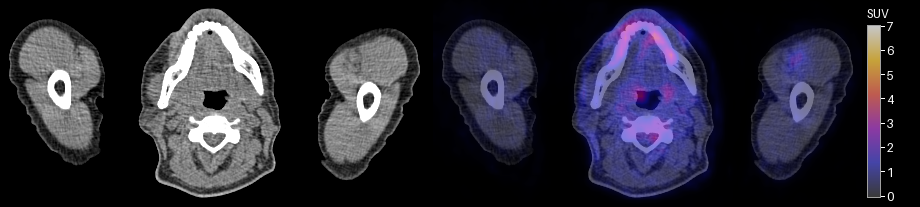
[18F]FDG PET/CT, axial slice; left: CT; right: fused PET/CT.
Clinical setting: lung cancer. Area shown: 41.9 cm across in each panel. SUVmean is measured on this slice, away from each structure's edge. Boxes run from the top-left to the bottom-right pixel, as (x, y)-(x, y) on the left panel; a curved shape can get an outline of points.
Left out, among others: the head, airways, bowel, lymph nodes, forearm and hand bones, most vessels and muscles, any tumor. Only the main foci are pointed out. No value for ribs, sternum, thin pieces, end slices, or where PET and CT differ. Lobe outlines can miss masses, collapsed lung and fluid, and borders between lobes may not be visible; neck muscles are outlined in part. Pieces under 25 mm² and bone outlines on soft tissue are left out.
Level of the upper cervical spine.
Anatomy and uptake:
Left humerus: (357, 81)-(379, 121); SUVmean 0.6
Right humerus: (48, 69)-(70, 109); SUVmean 0.7
Cervical vertebra: (189, 116)-(238, 152); SUVmean 1.9
There is a focus of increased uptake at the level of the upper neck, over 4 cm in front of the spine, near the midline (peak SUV 3.5 in this picture), at (217, 32)-(229, 42). There is a focus of increased uptake at the level of the upper neck, over 4 cm in front of the spine (peak SUV 3.3 in this picture), at (234, 50)-(239, 59). A focus of increased uptake lies at the level of the upper neck, near the midline, in front of the spine, at (203, 91)-(209, 97); peak SUV 3.3 in this picture. There is a focus of increased uptake at the level of the upper neck, over 4 cm in front of the spine (peak SUV 3.2 in this picture), at (188, 23)-(201, 41).